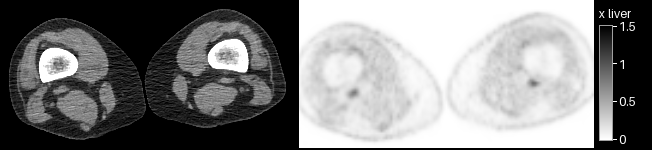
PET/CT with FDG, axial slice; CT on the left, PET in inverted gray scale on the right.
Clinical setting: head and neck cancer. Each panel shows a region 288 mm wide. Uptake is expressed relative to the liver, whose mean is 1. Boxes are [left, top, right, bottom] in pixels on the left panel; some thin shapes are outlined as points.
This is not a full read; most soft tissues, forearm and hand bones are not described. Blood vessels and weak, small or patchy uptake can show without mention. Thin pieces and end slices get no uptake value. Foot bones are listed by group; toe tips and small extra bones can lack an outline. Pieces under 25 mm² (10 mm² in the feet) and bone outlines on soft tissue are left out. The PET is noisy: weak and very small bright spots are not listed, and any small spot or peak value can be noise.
Thighs.
Outlined structures:
Left femur: [207, 39, 247, 72]; mean uptake 0.2 times the liver's
Right femur: [39, 48, 77, 82]; mean uptake 0.2 times the liver's